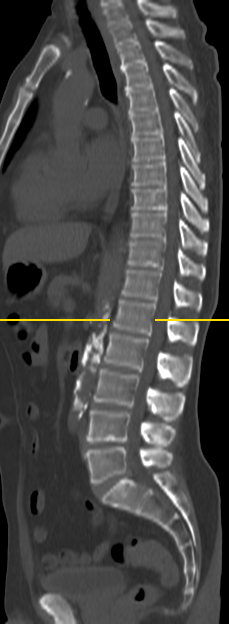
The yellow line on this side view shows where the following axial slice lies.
The line runs through the body of L1.
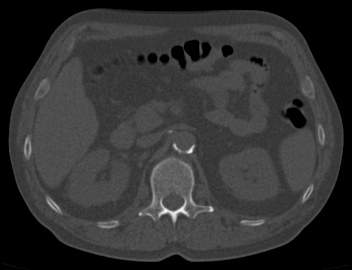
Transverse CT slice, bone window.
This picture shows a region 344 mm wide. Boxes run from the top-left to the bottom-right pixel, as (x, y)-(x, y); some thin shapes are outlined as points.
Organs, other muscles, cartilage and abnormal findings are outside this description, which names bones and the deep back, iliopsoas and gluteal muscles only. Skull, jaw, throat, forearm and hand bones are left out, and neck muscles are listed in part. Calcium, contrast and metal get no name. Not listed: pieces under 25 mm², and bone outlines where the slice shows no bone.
[{"structure": "L1", "location": "(139, 157)-(213, 222)"}, {"structure": "left rib 9", "location": "(302, 83)-(313, 96)"}, {"structure": "left rib 10", "location": "(317, 123)-(324, 144)"}, {"structure": "left rib 11", "location": "(302, 185)-(313, 201)"}, {"structure": "left rib 12", "location": "(240, 220)-(264, 224)"}, {"structure": "right rib 9", "location": "(36, 79)-(48, 98)"}, {"structure": "right rib 10", "location": "(25, 135)-(30, 158)"}, {"structure": "right rib 11", "location": "(46, 195)-(61, 213)"}, {"structure": "right rib 12", "location": "(97, 220)-(118, 227)"}, {"structure": "left paraspinal muscles", "location": "(180, 214)-(247, 247)"}, {"structure": "right paraspinal muscles", "location": "(93, 220)-(170, 247)"}, {"structure": "right psoas muscle", "location": "(140, 185)-(144, 196)"}]